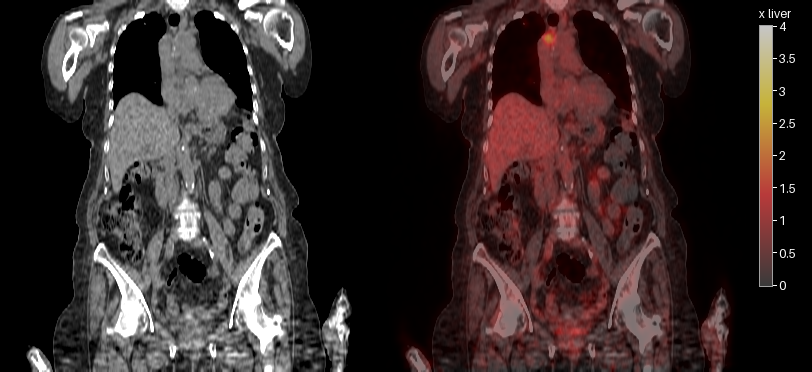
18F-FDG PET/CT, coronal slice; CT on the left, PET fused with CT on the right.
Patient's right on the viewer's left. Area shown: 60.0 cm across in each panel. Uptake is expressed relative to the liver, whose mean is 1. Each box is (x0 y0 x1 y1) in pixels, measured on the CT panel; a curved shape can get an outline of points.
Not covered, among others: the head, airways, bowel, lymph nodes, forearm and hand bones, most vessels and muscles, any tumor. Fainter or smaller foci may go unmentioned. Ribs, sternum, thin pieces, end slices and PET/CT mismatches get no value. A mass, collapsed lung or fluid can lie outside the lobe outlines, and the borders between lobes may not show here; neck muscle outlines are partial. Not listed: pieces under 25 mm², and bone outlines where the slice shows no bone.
The plane lies in the middle of the trunk.
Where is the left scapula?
At (245 9 262 21) and (269 0 283 8).
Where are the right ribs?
At (135 9 143 18) and (118 25 125 33) and (111 44 114 55) and (108 59 113 71) and (109 78 113 90) and (109 100 113 112) and (109 116 113 127) and (104 141 108 152) and (105 166 108 180).
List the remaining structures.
Right middle lobe: (113 66 160 96); mean uptake 0.3 times the liver's
Stomach: (191 122 226 143); mean uptake 0.5 times the liver's
Left gluteus minimus: (259 263 274 312); mean uptake 0.3 times the liver's
Spleen: (243 122 251 130)
Right iliac artery: (163 244 172 262) and (154 263 161 277)
Left iliac vein: (190 238 201 246) and (223 275 229 290)
Liver: (108 94 179 193); mean uptake on this slice 1.0 times the whole liver's mean
Left iliopsoas: outline 207,216 212,216 216,224 219,225 236,266 255,247 259,247 255,262 244,272 241,280 238,280 237,283 234,280 230,280 218,262 209,233 and (256 341 260 346); mean uptake 0.3 times the liver's
Left ribs: (215 9 223 21) and (231 25 237 33) and (243 47 247 55) and (248 66 252 74) and (251 84 255 93) and (253 100 257 112) and (253 113 257 124) and (261 141 264 149) and (264 166 266 177) and (267 188 269 193)
Myocardium: outline 206,75 220,75 225,83 228,84 234,97 230,112 227,115 223,115 222,118 215,118 214,121 204,121 203,118 198,118 193,108 193,103 196,103 201,113 213,116 214,113 222,112 222,109 229,102 229,97 218,80 208,80 207,83 201,83 202,78 205,78
Right atrium: (160 78 189 112); mean uptake 0.8 times the liver's
Left ventricle: (191 81 228 115); mean uptake 0.7 times the liver's
Right ilium and acetabulum: outline 98,244 103,244 113,262 123,272 126,272 127,277 133,281 137,290 142,294 153,330 150,330 148,322 145,321 142,315 138,315 135,308 122,308 122,294 116,278 102,262 94,262 94,253; mean uptake 0.5 times the liver's
Left ilium and acetabulum: outline 270,234 277,234 280,246 274,247 261,266 257,291 260,302 257,305 248,302 247,305 240,308 232,327 229,327 240,281 252,263 255,262 255,259 267,243; mean uptake 0.4 times the liver's
Left clavicle: (239 0 268 8)
Aorta: (177 150 194 193) and (173 34 194 55) and (181 78 190 87); mean uptake 0.8 times the liver's
Pulmonary artery: (179 53 200 71); mean uptake 0.8 times the liver's
Left iliac artery: outline 201,238 206,238 208,243 211,244 211,249 216,256 217,262 220,266 222,266 223,274 221,269 212,262 209,250 203,243 201,243
Left femur: (237 303 282 355) and (264 359 271 371); mean uptake 0.2 times the liver's
Right gluteus minimus: (104 269 118 318); mean uptake 0.4 times the liver's
Inferior vena cava: (162 147 177 202) and (167 106 178 124); mean uptake 0.8 times the liver's
Right common iliac vein: (167 228 176 246)
Right iliac vein: (152 275 159 290)
Left humerus: (263 9 293 49); mean uptake 0.2 times the liver's
Left upper lobe: (195 13 251 108); mean uptake 0.2 times the liver's
Right inferior pubic (ischiopubic) ramus: (169 344 176 355)
Pancreas: (207 150 214 158)
Vertebrae (parts of four levels): (166 0 187 8) and (179 200 189 208) and (179 213 198 230) and (181 234 193 237); mean uptake 0.7 times the liver's
Left inferior pubic (ischiopubic) ramus: (209 344 215 355)
Right gluteus medius: (89 266 104 324); mean uptake 0.4 times the liver's
Right iliopsoas: outline 154,234 162,234 158,262 145,290 138,290 134,281 128,277 125,271 122,271 119,263 122,263 123,266 131,266 132,269 140,272 144,265 147,247 and (122 341 129 352); mean uptake 0.3 times the liver's
Right humerus: (62 28 88 80); mean uptake 0.4 times the liver's
Right lower lobe: outline 136,88 137,91 138,88 140,88 141,91 148,91 149,94 154,94 155,97 160,97 161,102 152,102 152,100 148,99 147,96 144,96 143,93 137,93 and (114 91 130 105)
Right upper lobe: (114 13 165 71); mean uptake 0.2 times the liver's
Right scapula: (86 22 107 46) and (67 13 81 21); mean uptake 0.5 times the liver's
Left gluteus medius: (272 250 288 308); mean uptake 0.3 times the liver's
Right femur: (107 306 146 337); mean uptake 0.3 times the liver's
A focus of increased uptake lies in the chest, near the midline, next to the aorta and the right upper lobe, at (164 31 174 43); peak uptake 2.2 times the liver's mean.